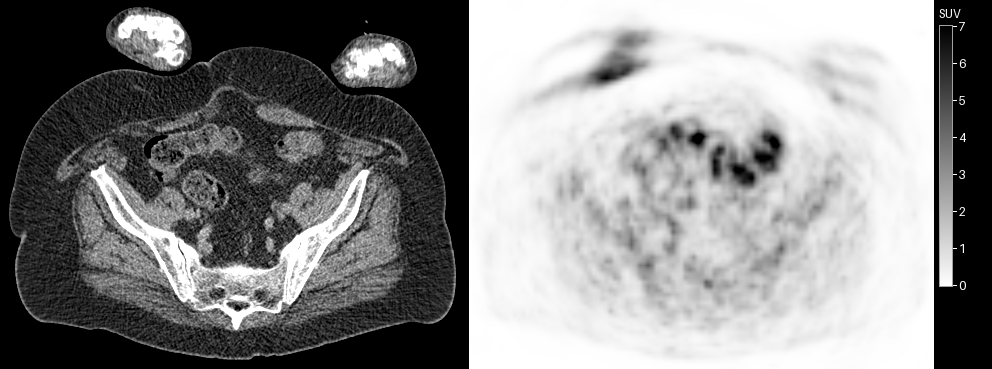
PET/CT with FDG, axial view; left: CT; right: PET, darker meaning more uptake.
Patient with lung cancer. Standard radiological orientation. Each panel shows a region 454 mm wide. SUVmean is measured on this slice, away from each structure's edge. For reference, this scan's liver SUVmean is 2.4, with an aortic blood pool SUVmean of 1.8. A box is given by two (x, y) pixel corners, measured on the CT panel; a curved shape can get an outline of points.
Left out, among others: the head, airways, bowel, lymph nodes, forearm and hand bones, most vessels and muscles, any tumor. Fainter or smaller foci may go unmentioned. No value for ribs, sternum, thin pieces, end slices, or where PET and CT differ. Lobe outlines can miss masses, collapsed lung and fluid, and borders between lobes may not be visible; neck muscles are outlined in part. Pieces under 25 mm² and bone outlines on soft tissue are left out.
The slice passes through the pelvis.
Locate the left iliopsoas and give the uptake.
At (289, 164)-(361, 226); SUVmean 1.5.
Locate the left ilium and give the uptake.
Outline (362, 170) (368, 170) (368, 174) (356, 215) (328, 242) (299, 294) (288, 303) (289, 268) (298, 247) (298, 236) (321, 224) (334, 212); SUVmean 2.3.
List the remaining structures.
Right deep back muscles: (201, 310)-(230, 326); SUVmean 0.9
Right gluteus minimus: outline (92, 185) (96, 185) (114, 217) (147, 249) (121, 237) (106, 223) (92, 195); SUVmean 1.3
Left iliac artery: (281, 202)-(290, 212)
Right gluteus maximus: (83, 273)-(188, 323); SUVmean 0.9
Left deep back muscles: (248, 315)-(268, 326)
Left gluteus medius: outline (389, 188) (396, 195) (391, 210) (393, 252) (390, 257) (325, 283) (315, 283) (318, 270) (368, 226) (375, 204); SUVmean 1.1
Right iliopsoas: (117, 179)-(184, 227); SUVmean 1.7
Right iliac artery: (185, 208)-(193, 218)
Left gluteus maximus: outline (383, 270) (396, 275) (396, 281) (388, 291) (304, 321) (292, 323) (289, 320) (301, 302) (329, 288); SUVmean 1.0
Left iliac vein: (277, 208)-(287, 220)
Left gluteus minimus: outline (371, 178) (381, 182) (382, 190) (374, 199) (364, 224) (347, 240) (332, 246) (335, 236) (345, 230) (357, 215) (363, 188); SUVmean 1.1
Right iliac vein: (194, 213)-(199, 217)
Right gluteus medius: (78, 198)-(160, 278); SUVmean 1.2
Right ilium: outline (101, 165) (141, 219) (160, 230) (170, 231) (177, 239) (190, 278) (190, 294) (185, 300) (175, 294) (152, 248) (115, 217) (100, 185) (91, 175); SUVmean 2.4
Sacrum: (180, 241)-(297, 327); SUVmean 1.8
There is also increased uptake at (217, 129)-(238, 148) and (200, 125)-(215, 142) (brightest of these: peak above SUV 7, the top of the scale), outside the named organs. Uptake is also increased at (283, 131)-(312, 171), (257, 153)-(286, 186), (123, 62)-(165, 82) and (242, 145)-(255, 178) (brightest of these: peak above SUV 7, the top of the scale).